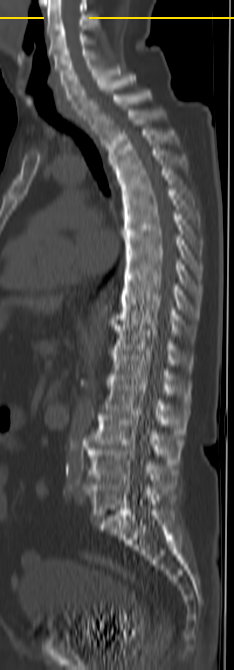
Sagittal CT along the spine; the yellow line, broken over the vertebra, marks the level of the next picture.
The line crosses the C2 vertebral body.
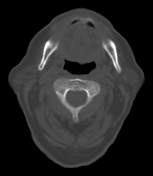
Axial CT, bone window.
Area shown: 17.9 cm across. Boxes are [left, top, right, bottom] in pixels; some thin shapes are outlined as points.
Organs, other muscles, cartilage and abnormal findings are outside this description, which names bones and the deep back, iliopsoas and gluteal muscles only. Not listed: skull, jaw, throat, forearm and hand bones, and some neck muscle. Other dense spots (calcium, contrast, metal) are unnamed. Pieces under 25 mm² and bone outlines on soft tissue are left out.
Labeled structures:
C2 vertebra: [54, 78, 98, 122]